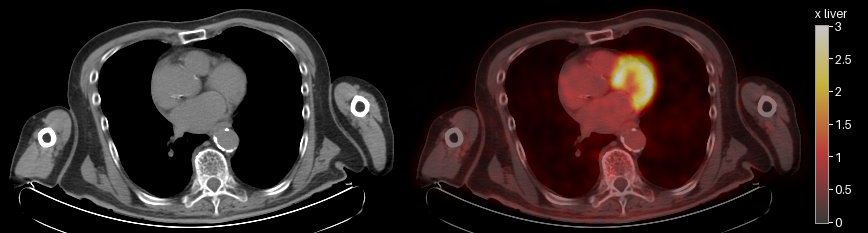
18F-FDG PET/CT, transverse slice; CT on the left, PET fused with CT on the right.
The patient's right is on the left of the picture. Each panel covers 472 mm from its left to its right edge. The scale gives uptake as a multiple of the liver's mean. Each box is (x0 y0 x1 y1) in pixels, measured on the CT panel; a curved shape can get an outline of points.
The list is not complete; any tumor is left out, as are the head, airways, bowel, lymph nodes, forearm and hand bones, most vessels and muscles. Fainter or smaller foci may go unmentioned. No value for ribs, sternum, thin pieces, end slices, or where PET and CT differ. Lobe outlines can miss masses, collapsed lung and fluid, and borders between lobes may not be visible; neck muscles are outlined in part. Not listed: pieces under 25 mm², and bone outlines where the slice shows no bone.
Chest.
The left lower lobe is at (231 100 302 188), mean uptake 0.3 times the liver's. The right lower lobe is at (116 123 206 197), mean uptake 0.3 times the liver's. Right middle lobe, (102 68 168 143), mean uptake 0.3 times the liver's. Left upper lobe (199 27 302 112): mean uptake 0.2 times the liver's. Right upper lobe (99 40 168 102): mean uptake 0.2 times the liver's. The myocardium is at (208 60 246 103), peak over 3 x liver, where the scale ends. Left atrium (173 91 225 129): mean uptake 0.8 times the liver's. Right atrium: (151 75 170 107). Left ventricle at (217 89 224 95). Right ventricle: (182 52 210 73). The aorta is at (157 66 194 95) and (214 127 239 152), mean uptake 0.7 times the liver's. Left deep back muscles (220 197 253 211): mean uptake 0.3 times the liver's. The right deep back muscles are at (180 200 212 213), mean uptake 0.3 times the liver's. Left humerus, (351 95 367 116), mean uptake 0.2 times the liver's. Right humerus (38 127 55 146): mean uptake 0.1 times the liver's. Sternum: (180 29 205 43). The vertebrae (parts of two levels) are at outline 209,149 223,156 227,169 225,183 244,193 244,201 226,193 218,193 205,195 190,206 185,205 188,197 201,186 195,158 201,151 and (212 197 219 212), mean uptake 0.7 times the liver's. The right ribs are at (102 49 116 61) and (90 72 97 83) and (93 94 99 105) and (101 117 107 130) and (109 143 118 166) and outline 195,180 199,187 188,194 188,198 181,203 152,204 139,197 142,193 156,199 178,199 191,188. The left ribs are at (279 38 294 50) and (300 64 306 74) and (301 84 307 95) and (302 106 309 119) and (299 135 307 155) and outline 229,176 236,184 252,191 269,190 284,182 289,183 284,189 274,194 252,196 244,189 227,186 226,180.